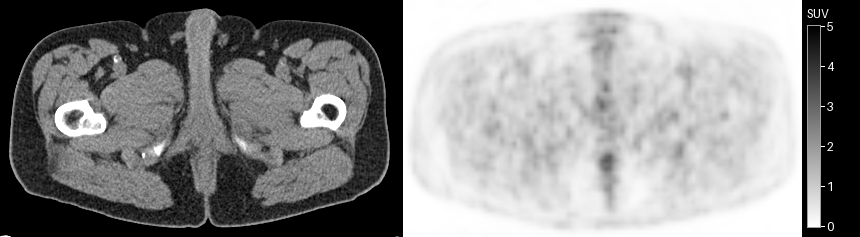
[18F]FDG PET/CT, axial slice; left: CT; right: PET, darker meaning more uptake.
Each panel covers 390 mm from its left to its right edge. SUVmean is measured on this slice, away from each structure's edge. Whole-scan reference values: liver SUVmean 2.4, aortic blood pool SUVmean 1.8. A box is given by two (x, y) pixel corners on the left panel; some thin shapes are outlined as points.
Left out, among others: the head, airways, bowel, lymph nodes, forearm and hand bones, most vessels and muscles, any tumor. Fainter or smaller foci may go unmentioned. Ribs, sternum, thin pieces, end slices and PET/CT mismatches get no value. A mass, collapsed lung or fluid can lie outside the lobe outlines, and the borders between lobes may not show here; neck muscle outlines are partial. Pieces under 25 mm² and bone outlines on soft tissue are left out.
The slice passes through the pelvis.
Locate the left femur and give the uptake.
At (301, 94)-(346, 129); SUVmean 0.8.
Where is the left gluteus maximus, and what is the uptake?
At (256, 145)-(349, 201); SUVmean 0.8.
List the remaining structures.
Right gluteus maximus: (51, 148)-(167, 206); SUVmean 0.8
Right femur: (55, 100)-(105, 136); SUVmean 1.0
Right ischium: (151, 142)-(163, 155)
Left inferior pubic (ischiopubic) ramus and ischium: (236, 136)-(246, 149)